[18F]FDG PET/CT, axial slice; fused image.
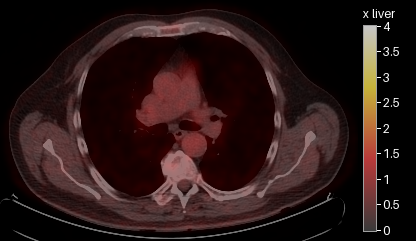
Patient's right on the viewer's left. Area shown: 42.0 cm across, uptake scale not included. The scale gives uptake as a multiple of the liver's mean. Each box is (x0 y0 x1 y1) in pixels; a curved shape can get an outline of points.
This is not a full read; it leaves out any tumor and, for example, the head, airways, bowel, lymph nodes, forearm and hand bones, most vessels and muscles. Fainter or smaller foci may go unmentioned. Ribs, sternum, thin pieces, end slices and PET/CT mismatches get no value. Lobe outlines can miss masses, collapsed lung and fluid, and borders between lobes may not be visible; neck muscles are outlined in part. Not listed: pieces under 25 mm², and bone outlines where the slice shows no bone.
The slice passes through the chest.
Left lower lobe (201 133 266 190): mean uptake 0.3 times the liver's. The right lower lobe is at (97 135 174 196), mean uptake 0.3 times the liver's. Left upper lobe (179 33 273 151): mean uptake 0.2 times the liver's. Right upper lobe (80 37 177 166): mean uptake 0.2 times the liver's. Aorta, (181 132 206 157) and (153 73 175 96), mean uptake 0.8 times the liver's. The pulmonary artery is at outline 186,77 194,82 198,110 210,121 220,125 216,136 201,129 190,109 171,118 156,122 145,121 147,114 177,94, mean uptake 0.7 times the liver's. Left deep back muscles, (188 196 215 212), mean uptake 0.3 times the liver's. Right deep back muscles, (150 199 180 215), mean uptake 0.3 times the liver's. Left scapula: outline 310,131 314,134 314,138 306,147 298,163 287,174 276,178 264,193 258,196 258,193 270,181 279,175 285,174 297,162 304,149 305,136. Right scapula: outline 47,140 51,141 53,150 60,158 64,170 77,182 95,191 99,195 99,198 76,183 62,170 57,157 44,147. Sternum: (156 24 184 36). Vertebrae (parts of two levels) at (166 151 196 180) and (157 179 181 204) and (187 185 197 195) and (179 196 188 206). The right ribs are at (78 70 86 95) and (74 111 79 127) and (78 138 87 155) and outline 91,169 94,169 115,191 114,194 120,200 111,196 99,185 93,177 and (154 179 171 198). The left ribs are at (226 31 234 37) and (266 70 276 95) and (275 112 280 127) and (267 141 277 163) and outline 199,176 212,188 224,192 239,190 250,185 254,187 248,194 221,200 212,197 198,184.